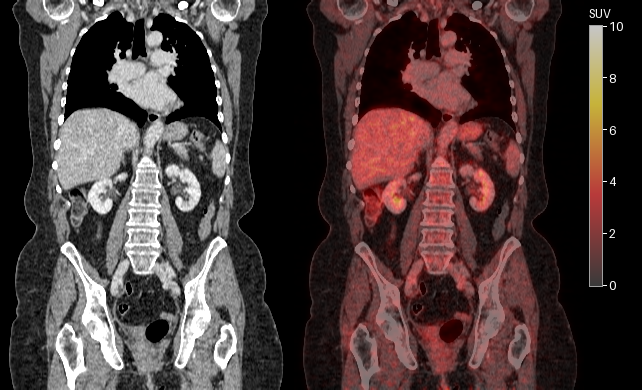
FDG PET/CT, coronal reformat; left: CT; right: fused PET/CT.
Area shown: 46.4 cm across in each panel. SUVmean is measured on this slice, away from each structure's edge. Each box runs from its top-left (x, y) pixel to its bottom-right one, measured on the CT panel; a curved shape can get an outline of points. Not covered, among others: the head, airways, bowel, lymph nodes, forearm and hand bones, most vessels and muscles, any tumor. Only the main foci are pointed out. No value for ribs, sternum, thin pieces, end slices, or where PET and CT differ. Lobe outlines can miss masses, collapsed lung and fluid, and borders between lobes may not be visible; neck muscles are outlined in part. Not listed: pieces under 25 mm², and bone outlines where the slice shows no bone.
The plane lies in the middle of the trunk.
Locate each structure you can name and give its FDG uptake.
[{"structure": "right adrenal gland", "location": "(121, 152) to (124, 164)"}, {"structure": "left kidney", "location": "(165, 165) to (200, 211)", "uptake": "SUVmean 3.3"}, {"structure": "right kidney", "location": "(88, 178) to (111, 215) and (115, 172) to (127, 181)", "uptake": "SUVmean 3.2"}, {"structure": "liver", "location": "(57, 109) to (130, 188)", "uptake": "SUVmean 3.3"}, {"structure": "left lower lobe", "location": "(167, 82) to (221, 128)", "uptake": "SUVmean 0.6"}, {"structure": "right lower lobe", "location": "(65, 90) to (145, 125)", "uptake": "SUVmean 0.6"}, {"structure": "right middle lobe", "location": "(67, 75) to (114, 93)", "uptake": "SUVmean 0.5"}, {"structure": "left upper lobe", "location": "(151, 15) to (215, 89)", "uptake": "SUVmean 0.6"}, {"structure": "right upper lobe", "location": "(68, 13) to (132, 81)", "uptake": "SUVmean 0.5"}, {"structure": "pancreas", "location": "(173, 146) to (188, 158)", "uptake": "SUVmean 1.9"}, {"structure": "spleen", "location": "(210, 141) to (224, 177)", "uptake": "SUVmean 2.2"}, {"structure": "stomach", "location": "(164, 122) to (188, 140)", "uptake": "SUVmean 3.2"}, {"structure": "left atrium", "location": "(129, 73) to (171, 108)", "uptake": "SUVmean 1.9"}, {"structure": "aorta", "location": "(143, 120) to (162, 151) and (146, 32) to (161, 46)", "uptake": "SUVmean 2.3"}, {"structure": "left iliac artery", "location": "(165, 262) to (174, 276)"}, {"structure": "left iliac vein", "location": "outline (154, 262) (160, 262) (177, 283) (179, 289) (177, 295) (170, 290) (168, 283) (154, 271)", "uptake": "SUVmean 1.7"}, {"structure": "right iliac vein", "location": "(111, 259) to (128, 295)", "uptake": "SUVmean 2.0"}, {"structure": "inferior vena cava", "location": "(123, 124) to (136, 149)", "uptake": "SUVmean 2.6"}, {"structure": "portal and splenic vein", "location": "(170, 142) to (182, 147)"}, {"structure": "pulmonary artery", "location": "(112, 62) to (144, 80) and (152, 51) to (168, 65)", "uptake": "SUVmean 1.8"}, {"structure": "left gluteus medius", "location": "(211, 249) to (240, 321)", "uptake": "SUVmean 1.3"}, {"structure": "right gluteus medius", "location": "(49, 255) to (73, 329)", "uptake": "SUVmean 1.3"}, {"structure": "left gluteus minimus", "location": "outline (208, 274) (210, 274) (208, 288) (211, 299) (219, 313) (219, 320) (213, 318) (206, 301) (205, 292) (203, 291) (203, 283)", "uptake": "SUVmean 1.4"}, {"structure": "right gluteus minimus", "location": "(67, 268) to (85, 323)", "uptake": "SUVmean 1.2"}, {"structure": "left psoas", "location": "(161, 191) to (180, 265)", "uptake": "SUVmean 1.2"}, {"structure": "left iliacus", "location": "(185, 251) to (205, 280)", "uptake": "SUVmean 1.4"}, {"structure": "right psoas", "location": "(106, 191) to (128, 271)", "uptake": "SUVmean 1.3"}, {"structure": "right iliopsoas", "location": "(82, 259) to (105, 284)", "uptake": "SUVmean 1.3"}, {"structure": "left ilium, acetabulum and ischium", "location": "outline (217, 236) (225, 242) (225, 245) (213, 257) (202, 283) (204, 303) (209, 311) (209, 318) (202, 326) (202, 333) (195, 337) (185, 365) (179, 368) (175, 365) (175, 360) (180, 348) (181, 326) (185, 314) (185, 287) (187, 281) (193, 279) (201, 271) (205, 263) (208, 247)", "uptake": "SUVmean 1.2"}, {"structure": "right ilium, acetabulum and ischium", "location": "outline (65, 242) (70, 242) (75, 247) (85, 273) (100, 285) (104, 291) (106, 314) (113, 328) (115, 350) (122, 362) (120, 368) (114, 368) (109, 365) (101, 350) (100, 341) (91, 335) (93, 326) (82, 318) (87, 301) (86, 291) (74, 264) (60, 250) (60, 247)", "uptake": "SUVmean 1.2"}, {"structure": "left clavicle", "location": "(178, 2) to (186, 8)"}, {"structure": "right clavicle", "location": "(93, 0) to (102, 5)"}, {"structure": "left femur", "location": "(214, 324) to (235, 368) and (197, 319) to (208, 331)", "uptake": "SUVmean 0.6"}, {"structure": "right femur", "location": "(56, 324) to (84, 389) and (85, 322) to (95, 333)", "uptake": "SUVmean 0.6"}, {"structure": "left humerus", "location": "(211, 0) to (239, 21)", "uptake": "SUVmean 0.6"}, {"structure": "right humerus", "location": "(43, 0) to (72, 20)", "uptake": "SUVmean 0.6"}, {"structure": "right scapula", "location": "(80, 0) to (83, 3) and (60, 19) to (67, 21)"}, {"structure": "vertebrae (parts of six levels)", "location": "(138, 157) to (153, 166) and (132, 169) to (160, 186) and (129, 189) to (160, 205) and (126, 208) to (158, 226) and (126, 229) to (158, 246) and (128, 251) to (157, 273)", "uptake": "SUVmean 2.4"}, {"structure": "right ribs", "location": "(95, 15) to (106, 21) and (79, 28) to (86, 35) and (70, 49) to (73, 55) and (67, 67) to (69, 74) and (62, 82) to (66, 89) and (60, 97) to (66, 106) and (58, 114) to (62, 125) and (54, 139) to (59, 149) and (53, 161) to (56, 168) and (56, 186) to (59, 192)"}, {"structure": "left ribs", "location": "(175, 17) to (184, 21) and (196, 32) to (202, 38) and (206, 51) to (210, 55) and (211, 66) to (215, 72) and (215, 81) to (219, 87) and (216, 97) to (221, 104) and (217, 112) to (222, 121) and (222, 131) to (226, 141) and (226, 154) to (229, 162) and (225, 176) to (228, 183)"}]
Increased uptake in or close to the right kidney lies at (99, 197) to (106, 203); peak SUV 6.0 in this picture.